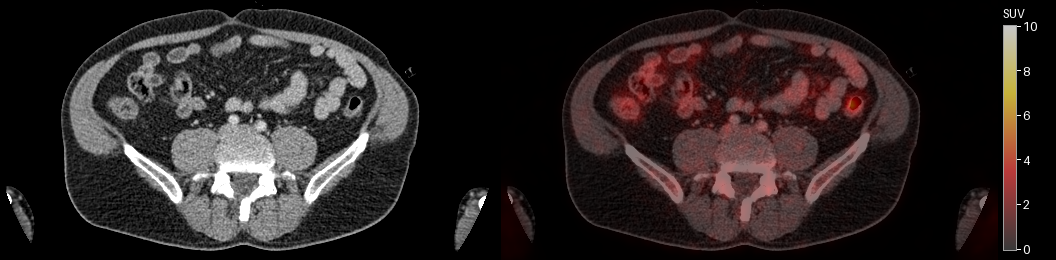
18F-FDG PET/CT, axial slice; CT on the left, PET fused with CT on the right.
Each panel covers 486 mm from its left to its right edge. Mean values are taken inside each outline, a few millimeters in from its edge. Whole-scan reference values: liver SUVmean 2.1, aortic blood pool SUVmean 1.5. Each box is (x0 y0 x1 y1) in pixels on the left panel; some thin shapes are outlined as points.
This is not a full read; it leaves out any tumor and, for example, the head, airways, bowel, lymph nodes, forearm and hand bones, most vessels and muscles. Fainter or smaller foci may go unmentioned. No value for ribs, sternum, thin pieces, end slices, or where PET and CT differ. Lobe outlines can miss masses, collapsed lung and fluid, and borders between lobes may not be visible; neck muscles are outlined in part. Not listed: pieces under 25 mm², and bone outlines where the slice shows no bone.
Lower abdomen, at the iliac crests.
Anatomy and uptake:
Left common iliac artery: (255 120 267 130)
Right common iliac artery: (228 114 238 125)
Left common iliac vein: (234 125 254 131)
Right common iliac vein: (217 125 231 138)
Left deep back muscles: (252 194 304 238); SUVmean 0.6
Right deep back muscles: (183 192 236 236); SUVmean 0.7
Left gluteus medius: (326 185 336 193)
Right gluteus medius: (134 168 161 193)
Left psoas: (272 128 313 167); SUVmean 0.8
Right psoas: (172 129 216 170); SUVmean 0.9
Left ilium: outline 363,132 368,134 365,147 319,189 310,204 306,202 305,192 312,177 344,154; SUVmean 1.2
Right ilium: outline 123,143 173,177 181,189 181,202 172,201 156,179 131,161 123,150; SUVmean 1.2
Vertebrae (parts of two levels): outline 240,159 255,163 267,163 271,159 272,172 290,172 294,178 275,176 273,185 276,191 271,193 260,184 262,174 259,171 231,170 225,172 228,181 212,191 215,179 212,174 220,170 220,162 and (194 174 210 179) and (219 185 231 196) and outline 259,186 264,186 268,195 259,196 249,202 247,219 240,219 240,206 243,199 248,199; SUVmean 1.4